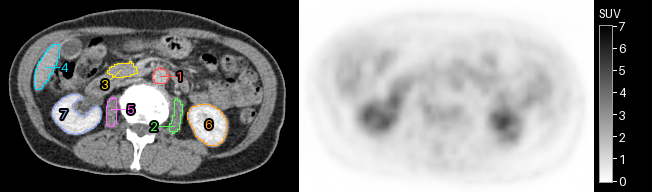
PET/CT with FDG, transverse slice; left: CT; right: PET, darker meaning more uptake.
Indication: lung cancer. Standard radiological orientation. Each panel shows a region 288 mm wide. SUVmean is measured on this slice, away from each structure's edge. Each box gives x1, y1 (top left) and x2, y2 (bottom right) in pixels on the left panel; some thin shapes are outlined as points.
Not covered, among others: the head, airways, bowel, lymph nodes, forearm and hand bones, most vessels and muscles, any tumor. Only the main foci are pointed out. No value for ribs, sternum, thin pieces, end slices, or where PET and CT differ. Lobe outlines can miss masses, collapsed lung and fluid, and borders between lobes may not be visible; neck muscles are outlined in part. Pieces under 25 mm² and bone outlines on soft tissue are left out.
Abdominal level.
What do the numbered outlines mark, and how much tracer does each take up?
1: aorta
2: left psoas
3: pancreas, SUVmean 1.5
4: liver
5: right psoas
6: left kidney, SUVmean 3.5
7: right kidney, SUVmean 3.4
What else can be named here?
Gallbladder: x1=60 y1=38 x2=80 y2=57; SUVmean 1.4
Stomach: x1=126 y1=35 x2=190 y2=57; SUVmean 0.9
Inferior vena cava: x1=121 y1=78 x2=139 y2=85
Left deep back muscles: x1=143 y1=143 x2=196 y2=173; SUVmean 0.9
Right deep back muscles: x1=78 y1=138 x2=131 y2=166; SUVmean 0.8
Vertebra: x1=120 y1=86 x2=168 y2=125 and outline 127,130 140,138 153,137 153,140 147,142 140,151 137,160 139,168 136,166 132,168 135,147 134,143 127,137; SUVmean 2.2
Increased uptake in or close to the left kidney lies at x1=196 y1=115 x2=211 y2=129; peak SUV 5.1 in this picture. On PET there is increased uptake at x1=66 y1=108 x2=90 y2=127, in or next to the right kidney (peak SUV 4.6 in this picture).